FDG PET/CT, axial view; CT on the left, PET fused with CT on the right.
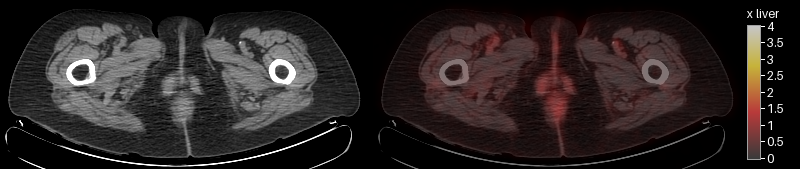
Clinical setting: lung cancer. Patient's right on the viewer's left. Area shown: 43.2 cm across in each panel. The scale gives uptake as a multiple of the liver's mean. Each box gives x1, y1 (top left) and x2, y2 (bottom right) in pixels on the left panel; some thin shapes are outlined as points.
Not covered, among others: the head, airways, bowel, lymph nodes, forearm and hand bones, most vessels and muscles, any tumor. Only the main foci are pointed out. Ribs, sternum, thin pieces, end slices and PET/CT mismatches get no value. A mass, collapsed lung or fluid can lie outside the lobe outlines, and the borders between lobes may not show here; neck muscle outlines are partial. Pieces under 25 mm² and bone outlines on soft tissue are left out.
Upper thighs.
Left gluteus maximus, x1=243 y1=92 x2=306 y2=127, about 0.2 x liver. The right gluteus maximus is at x1=58 y1=92 x2=139 y2=129, about 0.2 x liver. Left femur, x1=269 y1=59 x2=295 y2=84, about 0.2 x liver. Right femur, x1=66 y1=59 x2=96 y2=85, about 0.2 x liver.